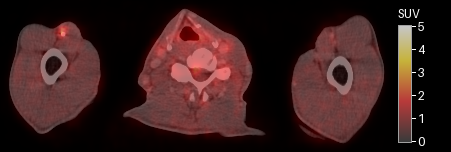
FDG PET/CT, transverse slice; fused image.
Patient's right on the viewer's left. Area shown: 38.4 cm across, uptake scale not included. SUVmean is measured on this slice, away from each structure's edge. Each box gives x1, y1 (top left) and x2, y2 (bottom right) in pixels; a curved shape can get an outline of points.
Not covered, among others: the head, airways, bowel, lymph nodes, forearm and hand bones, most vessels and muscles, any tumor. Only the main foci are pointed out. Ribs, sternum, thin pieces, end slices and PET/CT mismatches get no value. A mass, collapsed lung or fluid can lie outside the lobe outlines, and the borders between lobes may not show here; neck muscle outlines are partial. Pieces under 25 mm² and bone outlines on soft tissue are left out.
Middle of the neck.
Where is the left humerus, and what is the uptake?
At x1=327 y1=56 x2=352 y2=94; SUVmean 0.3.
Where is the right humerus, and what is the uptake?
At x1=41 y1=48 x2=66 y2=84; SUVmean 0.3.
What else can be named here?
Cervical vertebrae (parts of two levels): x1=193 y1=49 x2=214 y2=67 and x1=187 y1=57 x2=197 y2=67 and x1=205 y1=58 x2=215 y2=70 and outline 176,63 184,66 190,77 198,83 206,81 213,72 222,68 229,69 229,76 224,79 215,76 199,91 190,80 178,80 171,76 171,68 and x1=190 y1=94 x2=194 y2=99